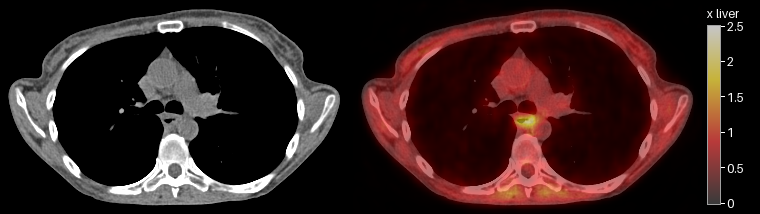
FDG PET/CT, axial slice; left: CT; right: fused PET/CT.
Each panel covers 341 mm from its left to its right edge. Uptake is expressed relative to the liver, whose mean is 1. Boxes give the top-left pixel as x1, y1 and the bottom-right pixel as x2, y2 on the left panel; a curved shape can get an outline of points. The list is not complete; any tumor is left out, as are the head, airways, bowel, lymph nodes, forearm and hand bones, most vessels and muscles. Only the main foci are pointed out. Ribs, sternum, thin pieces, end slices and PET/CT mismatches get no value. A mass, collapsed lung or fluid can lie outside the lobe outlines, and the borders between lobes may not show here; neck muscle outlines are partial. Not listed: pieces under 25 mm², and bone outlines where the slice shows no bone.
Chest.
The left lower lobe is at x1=190 y1=118 x2=289 y2=183, mean uptake 0.3 times the liver's. Right lower lobe x1=93 y1=116 x2=162 y2=185: mean uptake 0.3 times the liver's. Left upper lobe x1=167 y1=27 x2=296 y2=140: mean uptake 0.2 times the liver's. Right upper lobe x1=53 y1=33 x2=167 y2=177: mean uptake 0.2 times the liver's. Aorta, x1=150 y1=58 x2=176 y2=88 and x1=177 y1=118 x2=198 y2=140, mean uptake 0.8 times the liver's. Pulmonary artery, x1=173 y1=73 x2=213 y2=116, mean uptake 0.7 times the liver's. Left deep back muscles x1=180 y1=187 x2=210 y2=202: mean uptake 1.1 times the liver's. The right deep back muscles are at x1=145 y1=186 x2=170 y2=202. Left scapula: x1=313 y1=95 x2=334 y2=129. The right scapula is at x1=16 y1=91 x2=43 y2=135. The sternum is at x1=157 y1=21 x2=182 y2=32. Vertebrae (parts of two levels) x1=160 y1=135 x2=182 y2=149 and outline 182,142 189,153 187,171 204,181 207,189 202,191 190,183 171,185 163,182 147,191 145,186 162,172 160,150 173,152 and x1=173 y1=187 x2=178 y2=195: mean uptake 0.9 times the liver's. The right ribs are at x1=62 y1=49 x2=84 y2=69 and x1=46 y1=92 x2=55 y2=109 and x1=50 y1=121 x2=56 y2=141 and x1=63 y1=156 x2=79 y2=177 and outline 157,161 160,164 159,172 136,194 111,191 114,187 128,186 141,180 154,168. Left ribs: x1=230 y1=26 x2=261 y2=41 and x1=285 y1=67 x2=296 y2=85 and x1=297 y1=101 x2=303 y2=120 and x1=285 y1=135 x2=296 y2=158 and x1=189 y1=160 x2=219 y2=187 and x1=228 y1=175 x2=270 y2=192.
There is a focus of increased uptake in the chest, near the midline, next to the aorta and the right lower lobe (peak uptake 2.2 times the liver's mean), at x1=163 y1=115 x2=179 y2=127. A focus of increased uptake lies in the right deep back muscles, at x1=153 y1=191 x2=162 y2=195; peak uptake 1.5 times the liver's mean.